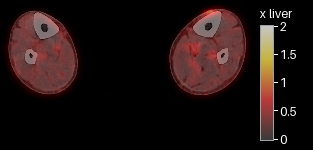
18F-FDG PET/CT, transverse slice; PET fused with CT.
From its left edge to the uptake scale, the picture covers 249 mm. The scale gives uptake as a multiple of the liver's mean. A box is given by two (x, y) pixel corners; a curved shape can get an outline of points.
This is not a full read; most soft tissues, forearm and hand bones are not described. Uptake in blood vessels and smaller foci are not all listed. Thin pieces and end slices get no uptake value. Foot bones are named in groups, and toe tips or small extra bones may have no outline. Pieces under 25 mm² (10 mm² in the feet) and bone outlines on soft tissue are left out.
The slice passes through the lower legs.
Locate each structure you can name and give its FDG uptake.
Left fibula: (217, 48)-(228, 64). Right fibula at (25, 48)-(36, 64). Left tibia, (194, 11)-(222, 37), mean uptake 0.1 times the liver's. The right tibia is at (32, 11)-(57, 37), mean uptake 0.1 times the liver's.